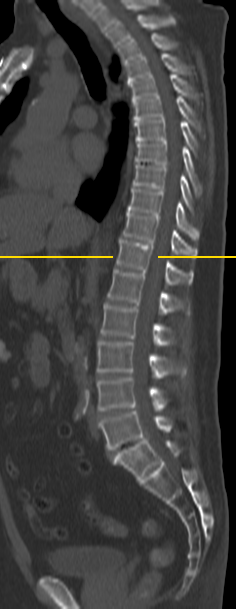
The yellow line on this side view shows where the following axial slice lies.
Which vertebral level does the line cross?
The slice is at T12.
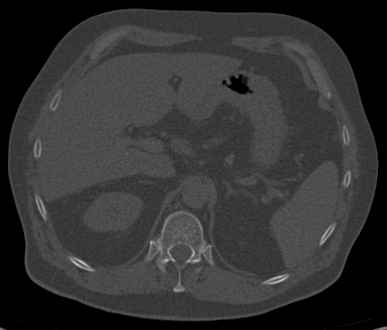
Axial CT, bone window.
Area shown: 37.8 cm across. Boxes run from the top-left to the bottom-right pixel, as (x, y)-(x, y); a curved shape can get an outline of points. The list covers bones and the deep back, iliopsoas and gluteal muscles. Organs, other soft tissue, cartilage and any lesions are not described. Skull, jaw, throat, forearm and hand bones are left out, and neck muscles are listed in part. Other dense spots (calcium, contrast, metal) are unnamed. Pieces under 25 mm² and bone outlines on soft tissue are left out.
Part of T11 at (173, 283)-(183, 291). T12 at (155, 210)-(205, 269). The left rib 8 is at (343, 126)-(348, 143). Left rib 9: (344, 170)-(349, 186). Left rib 10: (320, 223)-(335, 245). The left rib 11 is at (263, 273)-(289, 283). The left rib 12 is at (202, 245)-(212, 263). Right rib 8: (50, 90)-(60, 109). Right rib 9 at (35, 138)-(40, 157). Right rib 10: (35, 193)-(45, 219). The right rib 11 is at (67, 255)-(92, 269). Right rib 12: (146, 240)-(158, 259). The left paraspinal muscles are at (186, 270)-(258, 300). The right paraspinal muscles are at (98, 266)-(172, 291).